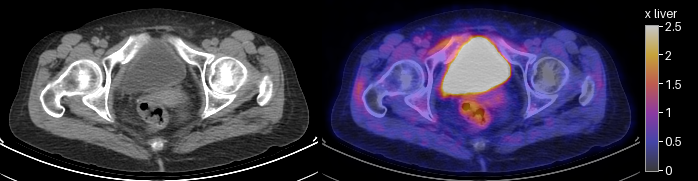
FDG PET/CT, axial view; CT on the left, PET fused with CT on the right.
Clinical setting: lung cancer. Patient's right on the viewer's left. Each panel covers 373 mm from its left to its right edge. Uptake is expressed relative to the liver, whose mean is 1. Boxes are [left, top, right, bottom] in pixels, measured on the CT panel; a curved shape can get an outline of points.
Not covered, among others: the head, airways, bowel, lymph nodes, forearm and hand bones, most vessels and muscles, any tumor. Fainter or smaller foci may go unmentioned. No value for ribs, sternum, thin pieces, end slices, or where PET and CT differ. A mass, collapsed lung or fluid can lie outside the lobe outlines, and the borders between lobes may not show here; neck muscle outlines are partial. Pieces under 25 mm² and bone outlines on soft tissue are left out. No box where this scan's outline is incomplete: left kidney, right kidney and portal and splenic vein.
The slice passes through the pelvis.
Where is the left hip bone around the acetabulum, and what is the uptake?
Outline 173,38 179,39 195,51 214,57 204,71 218,89 234,95 229,104 202,117 206,95 201,73 195,65 180,55; mean uptake 0.5 times the liver's.
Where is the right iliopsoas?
At [73, 43, 92, 55].
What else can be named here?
Urinary bladder: [123, 40, 185, 92]; peak above 2.5 times the liver's mean, the top of the scale
Left femur: [209, 57, 248, 94] and [258, 77, 271, 104]; mean uptake 0.2 times the liver's
Coccyx or lowest sacrum: [152, 140, 162, 148]
Left femoral artery: [211, 38, 218, 45]
Left iliopsoas: [216, 38, 242, 54]; mean uptake 0.6 times the liver's
Right femur: [40, 59, 102, 116]; mean uptake 0.4 times the liver's
Left femoral vein: [202, 39, 210, 48]
Right gluteus maximus: outline 35,113 107,130 131,141 142,149 143,155 137,158 82,139 54,133 36,122; mean uptake 0.6 times the liver's
Right femoral vein: [99, 39, 107, 47]
Right hip bone: outline 142,34 147,39 134,55 128,61 116,64 111,70 106,99 110,119 105,119 82,99 105,84 106,73 102,60 121,49 130,37; mean uptake 0.8 times the liver's
Left gluteus maximus: outline 275,101 281,104 280,115 262,129 223,138 189,151 183,152 177,148 178,143 190,135; mean uptake 0.5 times the liver's
Right femoral artery: [91, 37, 98, 44]